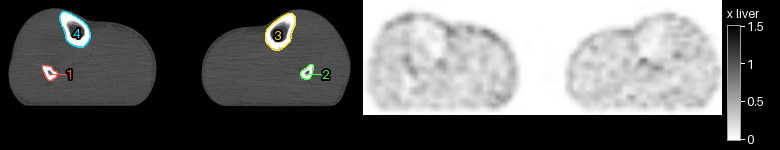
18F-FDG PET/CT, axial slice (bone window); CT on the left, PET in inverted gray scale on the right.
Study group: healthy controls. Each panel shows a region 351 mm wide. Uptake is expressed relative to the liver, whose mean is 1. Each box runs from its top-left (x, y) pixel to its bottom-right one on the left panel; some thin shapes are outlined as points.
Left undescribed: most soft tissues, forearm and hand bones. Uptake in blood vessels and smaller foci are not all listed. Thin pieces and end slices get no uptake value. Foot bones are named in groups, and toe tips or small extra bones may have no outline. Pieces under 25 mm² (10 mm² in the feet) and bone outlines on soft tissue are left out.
The slice passes through the lower legs.
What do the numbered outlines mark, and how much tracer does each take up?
1: right fibula
2: left fibula
3: left tibia, mean uptake 0.3 times the liver's
4: right tibia, mean uptake 0.3 times the liver's